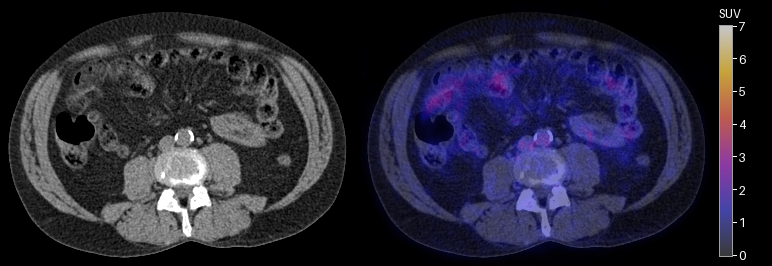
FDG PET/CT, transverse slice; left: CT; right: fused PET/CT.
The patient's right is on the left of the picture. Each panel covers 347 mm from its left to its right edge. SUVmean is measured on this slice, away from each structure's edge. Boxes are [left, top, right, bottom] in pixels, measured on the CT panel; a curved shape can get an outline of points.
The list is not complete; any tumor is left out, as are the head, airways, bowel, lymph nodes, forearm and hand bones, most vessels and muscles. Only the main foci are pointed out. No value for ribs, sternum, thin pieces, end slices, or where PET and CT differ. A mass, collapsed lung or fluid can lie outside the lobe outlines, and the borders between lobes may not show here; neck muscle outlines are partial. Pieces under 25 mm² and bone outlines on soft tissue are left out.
Abdomen.
[{"structure": "aorta", "location": "[176, 129, 193, 145]", "uptake": "SUVmean 1.8"}, {"structure": "inferior vena cava", "location": "[159, 135, 173, 149]"}, {"structure": "left deep back muscles", "location": "[194, 201, 247, 237]", "uptake": "SUVmean 0.6"}, {"structure": "right deep back muscles", "location": "[119, 209, 178, 243]", "uptake": "SUVmean 0.6"}, {"structure": "left psoas", "location": "[205, 144, 239, 189]", "uptake": "SUVmean 0.9"}, {"structure": "right psoas", "location": "[125, 156, 153, 197]", "uptake": "SUVmean 0.8"}, {"structure": "vertebrae (parts of two levels)", "location": "[172, 159, 205, 183] and [194, 184, 210, 205] and [157, 189, 173, 209] and [191, 196, 204, 208] and [163, 198, 179, 211] and [182, 210, 190, 235]"}]